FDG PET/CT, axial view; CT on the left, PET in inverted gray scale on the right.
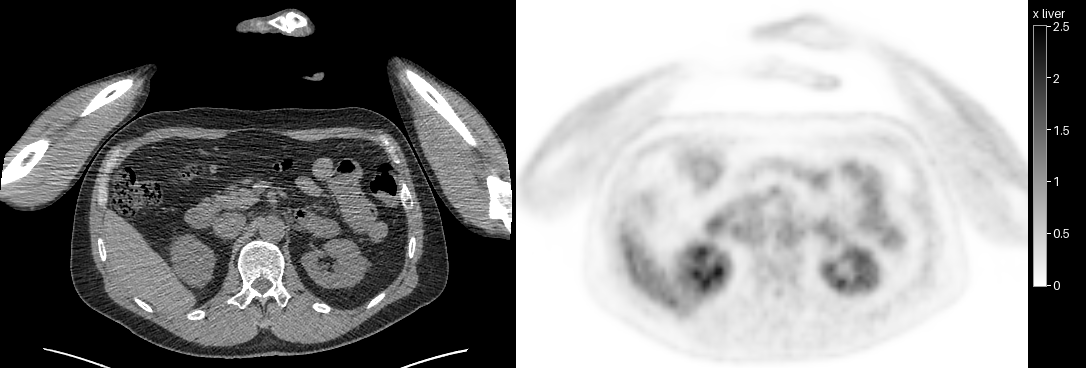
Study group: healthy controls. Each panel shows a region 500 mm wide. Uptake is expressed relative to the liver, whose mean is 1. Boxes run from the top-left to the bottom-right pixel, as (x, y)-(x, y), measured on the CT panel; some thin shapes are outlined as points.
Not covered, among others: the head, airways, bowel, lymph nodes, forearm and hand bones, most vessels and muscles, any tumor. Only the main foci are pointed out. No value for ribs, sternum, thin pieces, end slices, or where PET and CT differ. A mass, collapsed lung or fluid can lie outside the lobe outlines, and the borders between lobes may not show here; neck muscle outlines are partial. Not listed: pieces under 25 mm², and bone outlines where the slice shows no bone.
Abdominal level.
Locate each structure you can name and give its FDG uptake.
Left adrenal gland: (293, 226)-(304, 232). Left kidney, (301, 240)-(366, 288), mean uptake 1.3 times the liver's. Right kidney, (173, 238)-(214, 286), mean uptake 1.5 times the liver's. Liver, (104, 210)-(197, 315), mean uptake on this slice 0.8 times the whole liver's mean. The pancreas is at (213, 187)-(257, 209), mean uptake 0.7 times the liver's. Aorta, (259, 217)-(284, 242), mean uptake 0.9 times the liver's. Inferior vena cava (213, 213)-(244, 239): mean uptake 0.8 times the liver's. Left deep back muscles, (269, 299)-(348, 340), mean uptake 0.2 times the liver's. The right deep back muscles are at (180, 305)-(259, 341), mean uptake 0.2 times the liver's. The left psoas is at (288, 262)-(297, 284). The right psoas is at (224, 265)-(237, 290). The vertebra is at (228, 241)-(291, 307), mean uptake 0.5 times the liver's. The right ribs are at (98, 238)-(105, 260) and (134, 298)-(151, 310) and (188, 310)-(203, 318). The left ribs are at (401, 184)-(413, 206) and (409, 236)-(414, 257) and (369, 293)-(384, 306) and (313, 304)-(330, 312).
On PET there is increased uptake at (187, 278)-(192, 285) and (198, 268)-(205, 276), in or next to the right kidney (brightest of these: peak uptake 2.3 times the liver's mean).